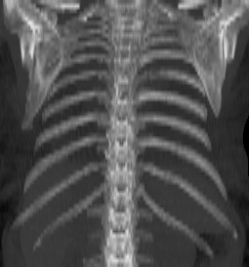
CT, coronal projection of the back half of the rib cage (maximum intensity).
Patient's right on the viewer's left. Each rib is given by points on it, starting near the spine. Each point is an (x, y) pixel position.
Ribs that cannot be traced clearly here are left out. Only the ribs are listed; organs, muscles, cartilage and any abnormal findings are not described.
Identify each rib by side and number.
Left 1st rib: (154, 4)
Left 2nd rib: (177, 11)
Right 4th rib: (99, 30)
Right 5th rib: (98, 41) (77, 46)
Left 5th rib: (157, 40) (177, 41)
Right 6th rib: (96, 58) (75, 60)
Left 6th rib: (155, 53) (175, 53)
Right 7th rib: (94, 73) (74, 78) (52, 92)
Left 7th rib: (153, 74) (174, 74) (194, 82)
Right 8th rib: (94, 93) (73, 99) (51, 110)
Left 8th rib: (152, 93) (173, 97) (193, 106)
Right 9th rib: (93, 116) (72, 123) (51, 134)
Left 9th rib: (151, 118) (172, 122) (192, 131)
Right 10th rib: (92, 139) (71, 148) (50, 160)
Left 10th rib: (150, 141) (171, 147) (192, 156)
Right 11th rib: (92, 166) (71, 179) (50, 193)
Left 11th rib: (150, 169) (171, 177) (192, 191)
Right 12th rib: (91, 197) (70, 214) (48, 231)
Left 12th rib: (149, 203) (169, 219) (190, 234)